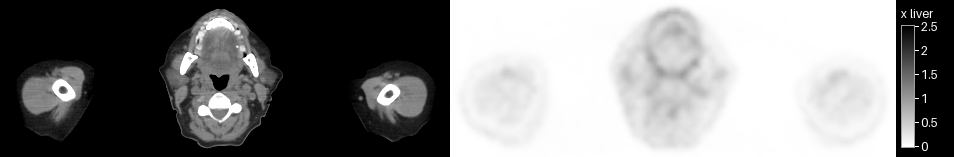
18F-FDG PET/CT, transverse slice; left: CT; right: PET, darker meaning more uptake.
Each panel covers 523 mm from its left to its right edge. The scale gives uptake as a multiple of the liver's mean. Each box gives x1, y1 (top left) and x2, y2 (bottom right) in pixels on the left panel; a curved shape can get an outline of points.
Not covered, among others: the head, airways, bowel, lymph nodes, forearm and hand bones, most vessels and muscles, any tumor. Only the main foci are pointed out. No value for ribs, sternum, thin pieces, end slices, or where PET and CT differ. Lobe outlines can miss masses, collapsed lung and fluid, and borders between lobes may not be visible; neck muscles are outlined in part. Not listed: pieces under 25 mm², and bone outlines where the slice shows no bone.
Level of the middle cervical spine.
[{"structure": "left humerus", "location": "x1=378 y1=84 x2=399 y2=104", "uptake": "mean uptake 0.2 times the liver's"}, {"structure": "right humerus", "location": "x1=53 y1=80 x2=74 y2=100", "uptake": "mean uptake 0.2 times the liver's"}, {"structure": "cervical vertebrae (parts of two levels)", "location": "x1=210 y1=93 x2=227 y2=105 and outline 228,100 231,105 238,104 240,109 237,112 231,112 221,121 228,113 228,107 209,107 210,115 208,113 201,115 198,112 200,106 208,108 210,103 214,106 222,106"}]